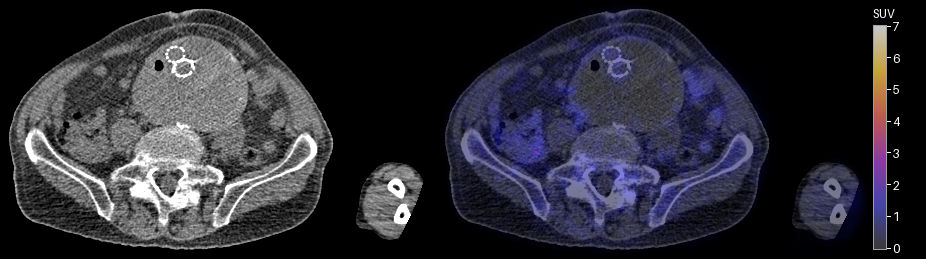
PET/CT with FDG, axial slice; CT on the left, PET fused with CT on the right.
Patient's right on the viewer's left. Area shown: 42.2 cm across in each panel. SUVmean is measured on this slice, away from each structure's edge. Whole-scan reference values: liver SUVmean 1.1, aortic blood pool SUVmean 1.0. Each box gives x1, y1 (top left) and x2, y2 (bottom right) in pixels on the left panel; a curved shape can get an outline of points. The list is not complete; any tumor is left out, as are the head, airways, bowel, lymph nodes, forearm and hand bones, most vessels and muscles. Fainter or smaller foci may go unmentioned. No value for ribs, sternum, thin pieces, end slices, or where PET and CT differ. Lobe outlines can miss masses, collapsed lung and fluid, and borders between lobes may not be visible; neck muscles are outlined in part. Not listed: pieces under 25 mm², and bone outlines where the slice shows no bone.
Pelvis.
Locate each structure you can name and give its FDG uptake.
The left paraspinal muscles are at x1=172 y1=206 x2=210 y2=237, mean SUV 0.3. The right paraspinal muscles are at x1=117 y1=195 x2=157 y2=236, mean SUV 0.5. The left gluteus medius is at x1=235 y1=167 x2=310 y2=214, mean SUV 0.4. The right gluteus medius is at outline 37,164 45,164 80,184 91,201 88,208 44,180 35,169, mean SUV 0.4. Left iliopsoas muscle x1=212 y1=126 x2=242 y2=157 and x1=243 y1=160 x2=280 y2=175: mean SUV 0.3. The right psoas muscle is at x1=111 y1=118 x2=139 y2=152, mean SUV 0.5. The left iliac bone is at outline 303,132 307,132 316,144 313,157 294,171 252,186 237,201 228,223 215,228 214,210 224,196 227,184 250,180 279,166, mean SUV 0.8. Right iliac bone outline 32,127 42,130 46,142 66,163 102,181 113,203 110,220 98,214 94,200 82,183 43,160 34,162 30,159 24,140: mean SUV 0.8. The vertebra is at outline 140,152 154,158 173,156 178,160 190,160 191,164 208,164 222,172 222,179 220,182 187,183 186,189 194,202 169,212 163,223 153,202 135,196 136,182 123,177 112,179 115,170 131,163, mean SUV 0.9.